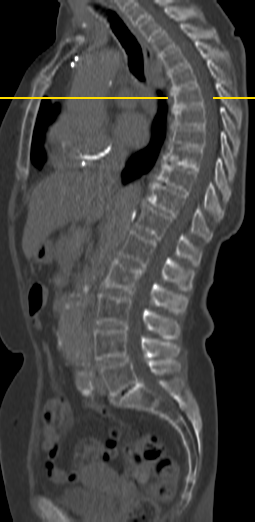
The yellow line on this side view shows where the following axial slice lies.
Level: T6.
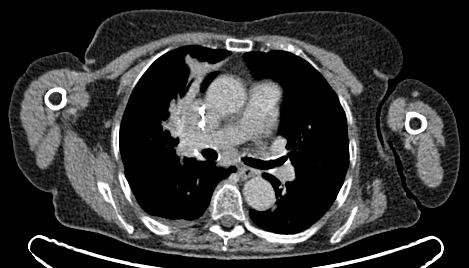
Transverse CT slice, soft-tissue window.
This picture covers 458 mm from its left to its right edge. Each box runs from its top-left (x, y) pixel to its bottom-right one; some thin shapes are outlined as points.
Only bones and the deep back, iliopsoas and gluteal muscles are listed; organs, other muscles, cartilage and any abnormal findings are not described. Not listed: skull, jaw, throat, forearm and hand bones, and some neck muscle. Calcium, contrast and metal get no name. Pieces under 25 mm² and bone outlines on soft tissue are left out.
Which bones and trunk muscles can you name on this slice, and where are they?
T6 vertebra at (213, 185) to (244, 220) and (210, 227) to (242, 243). Left 3rd rib: (294, 50) to (316, 67). The left 4th rib is at (340, 96) to (350, 123). The left 5th rib is at (350, 141) to (355, 166). The left 6th rib is at (336, 179) to (350, 207). Left 7th rib at outline (247, 222) (255, 229) (274, 235) (299, 235) (313, 228) (315, 231) (304, 240) (268, 240) (248, 229) (245, 224). Right 3rd rib: (133, 50) to (167, 86). The right 4th rib is at (114, 127) to (118, 157). Right 5th rib at (120, 175) to (130, 201). Right 6th rib at (143, 218) to (170, 234). Sternum at (226, 39) to (252, 51). Left humerus at (405, 112) to (426, 134). Right humerus: (45, 87) to (66, 109). Left scapula: (331, 207) to (356, 241). Right scapula at outline (99, 182) (104, 182) (108, 186) (113, 202) (119, 210) (118, 214) (132, 227) (131, 231) (127, 230) (115, 209) (100, 191). Left deep back muscles at (231, 236) to (262, 249). The right deep back muscles are at (188, 233) to (221, 247).